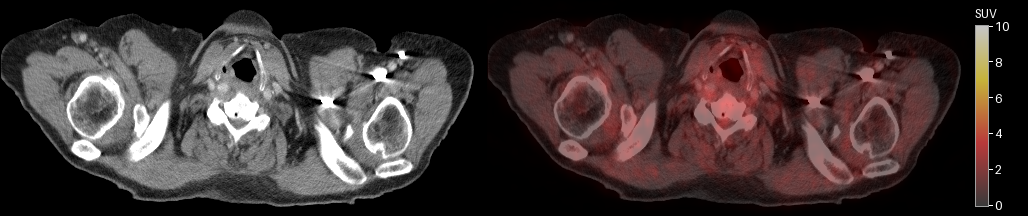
FDG PET/CT, axial slice; left: CT; right: fused PET/CT.
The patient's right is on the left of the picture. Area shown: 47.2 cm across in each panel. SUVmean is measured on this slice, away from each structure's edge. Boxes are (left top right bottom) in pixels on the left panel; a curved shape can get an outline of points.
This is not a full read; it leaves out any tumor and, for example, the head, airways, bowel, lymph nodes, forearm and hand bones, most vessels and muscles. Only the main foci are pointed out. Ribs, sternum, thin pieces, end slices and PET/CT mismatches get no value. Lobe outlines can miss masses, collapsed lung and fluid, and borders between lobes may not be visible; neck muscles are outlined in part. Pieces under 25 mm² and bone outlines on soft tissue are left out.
Middle of the neck.
Anatomy and uptake:
- Left deep back muscles (part): (244 140 265 163); SUVmean 1.1
- Right deep back muscles (part): (201 140 219 157)
- Left clavicle: outline 318,121 358,164 365,176 362,182 343,179 326,163 315,129; SUVmean 1.2
- Right clavicle: (128 98 165 160); SUVmean 1.5
- Left humerus: (362 96 411 160); SUVmean 0.9
- Right humerus: (67 75 123 140); SUVmean 0.9
- Left scapula: (376 157 411 177) and (335 126 351 149); SUVmean 0.6
- Right scapula: (72 138 99 160) and (132 105 150 140); SUVmean 1.4
- Cervical vertebrae (parts of two levels): (224 94 257 117) and (212 98 219 103) and outline 212,104 216,104 237,131 251,122 246,118 254,111 254,118 267,115 267,125 260,130 251,128 235,140 225,123 214,122 208,116 and (224 106 233 116); SUVmean 2.6